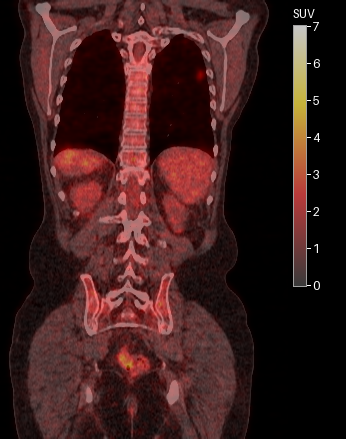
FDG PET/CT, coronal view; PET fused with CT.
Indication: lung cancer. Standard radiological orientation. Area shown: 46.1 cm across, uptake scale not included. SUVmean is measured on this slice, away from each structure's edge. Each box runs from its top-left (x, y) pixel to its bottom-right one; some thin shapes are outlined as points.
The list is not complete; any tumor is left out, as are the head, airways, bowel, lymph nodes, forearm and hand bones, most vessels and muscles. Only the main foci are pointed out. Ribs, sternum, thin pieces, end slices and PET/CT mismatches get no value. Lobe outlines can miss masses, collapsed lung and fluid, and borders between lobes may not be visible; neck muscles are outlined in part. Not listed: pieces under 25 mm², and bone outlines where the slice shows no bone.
The plane lies in the back part of the trunk.
On this slice:
Left kidney: (163, 195) to (186, 232); SUVmean about 1.8
Right kidney: (70, 182) to (101, 211); SUVmean about 2.2
Liver: (55, 148) to (102, 175); SUVmean about 2.4
Left lower lobe: (149, 43) to (213, 160); SUVmean about 0.5
Right lower lobe: (54, 39) to (123, 160); SUVmean about 0.5
Left upper lobe: outline (180, 34) (182, 38) (192, 41) (197, 48) (195, 46) (192, 46) (191, 44) (185, 44) (184, 42) (170, 42) (171, 39) (175, 36) (179, 36)
Right upper lobe: outline (103, 30) (106, 30) (111, 38) (104, 40) (89, 52) (74, 59) (74, 54) (80, 43) (96, 32) (102, 32)
Spleen: (158, 146) to (210, 203); SUVmean about 2.3
Left deep back muscles: (137, 248) to (169, 280) and (144, 2) to (164, 29); SUVmean about 1.0
Right deep back muscles: (90, 240) to (120, 290) and (118, 4) to (138, 31); SUVmean about 0.9
Left gluteus maximus: (184, 302) to (233, 438); SUVmean about 0.7
Right gluteus maximus: (29, 304) to (81, 438); SUVmean about 0.7
Left gluteus medius: (170, 281) to (184, 324); SUVmean about 0.9
Right gluteus medius: (71, 281) to (85, 318); SUVmean about 0.9
Left psoas: (151, 203) to (158, 217)
Left ilium: (156, 272) to (173, 333); SUVmean about 2.0
Left ischium: (167, 379) to (178, 404); SUVmean about 1.2
Left hip bone: (163, 364) to (165, 369)
Right ilium: (80, 274) to (97, 335); SUVmean about 2.0
Right ischium: (85, 386) to (92, 402)
Sacrum: (113, 298) to (159, 331) and (95, 296) to (122, 333); SUVmean about 1.7
Left scapula: outline (240, 9) (247, 13) (248, 18) (225, 45) (224, 98) (220, 110) (223, 91) (224, 51) (217, 40) (209, 37) (208, 32) (217, 38) (222, 38) (231, 29) (236, 20) (236, 13); SUVmean about 0.8
Right scapula: outline (43, 2) (47, 2) (48, 16) (57, 30) (74, 28) (71, 31) (62, 33) (53, 45) (50, 66) (50, 93) (48, 96) (50, 113) (47, 112) (47, 103) (49, 60) (53, 39) (36, 8) (37, 4) (42, 4); SUVmean about 0.9
Vertebrae (parts of 17 levels): (140, 4) to (143, 10) and (137, 17) to (143, 25) and (119, 21) to (122, 27) and (132, 26) to (160, 40) and (123, 34) to (136, 46) and (143, 38) to (159, 48) and (127, 47) to (148, 68) and (126, 69) to (147, 83) and (125, 84) to (146, 98) and (124, 99) to (146, 115) and (123, 116) to (146, 132) and (121, 131) to (145, 147) and (119, 150) to (146, 168) and (120, 169) to (147, 185) and (118, 191) to (124, 203) and (140, 191) to (145, 203) and outline (121, 210) (124, 210) (126, 218) (131, 221) (137, 218) (139, 212) (142, 212) (150, 221) (148, 224) (143, 224) (139, 229) (138, 241) (135, 239) (132, 228) (127, 239) (123, 241) (124, 227) (122, 222) (100, 220) (100, 218) (106, 218) (107, 216) (117, 216) and (116, 231) to (122, 241) and (140, 235) to (148, 247) and outline (130, 240) (132, 242) (134, 252) (139, 257) (141, 257) (141, 262) (135, 260) (131, 252) (129, 252) (125, 260) (123, 260) (123, 255) (129, 247) and (157, 240) to (165, 247) and (113, 257) to (117, 264) and (142, 257) to (147, 264) and outline (129, 263) (134, 275) (141, 278) (141, 282) (137, 282) (133, 279) (129, 273) (127, 273) (122, 278) (122, 280) (118, 280) (118, 276) (123, 275) (125, 268) and outline (127, 280) (135, 291) (144, 293) (143, 299) (137, 297) (130, 290) (123, 290) (114, 297) (110, 295) (110, 291) (120, 289); SUVmean about 2.1
Right ribs: (112, 32) to (120, 40) and (70, 39) to (79, 50) and (120, 49) to (127, 57) and (64, 58) to (70, 68) and (124, 64) to (127, 74) and (60, 77) to (65, 85) and (57, 96) to (61, 104) and (54, 114) to (59, 127) and (50, 141) to (54, 149) and (50, 167) to (55, 175) and (116, 174) to (118, 179) and (58, 191) to (63, 200) and (73, 212) to (77, 215)
Left ribs: (162, 28) to (181, 33) and (184, 32) to (203, 42) and (160, 38) to (168, 46) and (149, 49) to (154, 59) and (203, 51) to (209, 61) and (148, 64) to (150, 72) and (206, 69) to (212, 78) and (209, 86) to (214, 95) and (210, 101) to (214, 110) and (212, 120) to (214, 130) and (214, 144) to (216, 155) and (212, 171) to (214, 181) and (207, 195) to (212, 203)